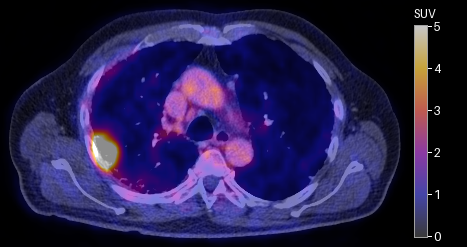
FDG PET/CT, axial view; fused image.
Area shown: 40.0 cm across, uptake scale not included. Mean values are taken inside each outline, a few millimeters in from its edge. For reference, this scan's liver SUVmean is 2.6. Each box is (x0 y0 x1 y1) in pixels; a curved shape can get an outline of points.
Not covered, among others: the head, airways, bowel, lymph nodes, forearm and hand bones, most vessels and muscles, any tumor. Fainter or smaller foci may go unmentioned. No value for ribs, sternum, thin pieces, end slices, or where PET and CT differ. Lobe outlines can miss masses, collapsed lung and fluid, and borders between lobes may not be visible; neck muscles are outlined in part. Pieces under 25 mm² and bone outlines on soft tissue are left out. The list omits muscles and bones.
Thoracic level.
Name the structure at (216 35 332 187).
Left upper lobe, SUVmean 0.7, well below the liver.
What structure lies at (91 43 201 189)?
Right upper lobe, SUVmean 0.9, well below the liver.
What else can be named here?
Aorta: (182 68 224 108) and (225 139 252 165); SUVmean 2.3, similar to the liver
Left lower lobe: (236 168 301 199); SUVmean 0.8, well below the liver
There is a focus of increased uptake in the chest, right of the midline, next to the right upper lobe and a right rib (peak above SUV 5, the top of the scale), at (92 133 118 170).